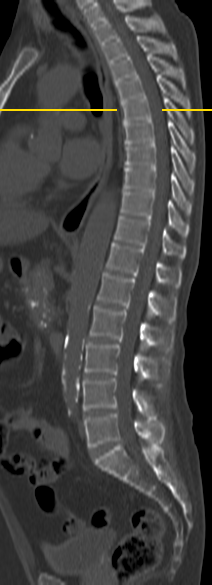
The yellow line on this side view shows where the following axial slice lies.
The line runs through the body of T6.
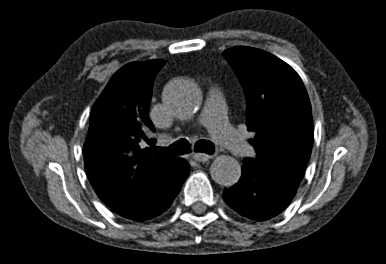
Transverse CT slice, soft-tissue window.
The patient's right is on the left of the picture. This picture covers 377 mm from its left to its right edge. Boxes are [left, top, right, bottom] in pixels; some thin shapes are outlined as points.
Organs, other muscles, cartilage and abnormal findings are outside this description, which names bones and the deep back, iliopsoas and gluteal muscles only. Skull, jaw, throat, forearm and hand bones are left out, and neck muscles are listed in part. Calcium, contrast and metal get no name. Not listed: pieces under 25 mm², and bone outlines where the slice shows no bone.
| Structure | Location |
|---|---|
| part of T5 | [196, 236, 200, 241] |
| T6 vertebra | [184, 173, 212, 205] and [181, 213, 217, 228] |
| left 3rd rib | [281, 58, 308, 83] |
| left 4th rib | [315, 122, 320, 144] |
| left 5th rib | [305, 164, 314, 183] |
| left 6th rib | [273, 201, 298, 226] |
| left 7th rib | [218, 207, 228, 218] |
| right 3rd rib | [79, 109, 87, 128] |
| right 4th rib | [75, 145, 80, 160] |
| right 5th rib | [78, 169, 84, 188] |
| right 6th rib | [95, 202, 121, 228] |
| right 7th rib | [170, 207, 180, 220] |
| sternum | [169, 39, 204, 52] |
| left scapula | [299, 147, 345, 211] |
| right scapula | outline 50,163 56,163 61,167 67,192 83,215 93,221 101,222 104,225 103,228 84,219 67,197 62,179 50,168 |
| left deep back muscles | [205, 222, 240, 240] |
| right deep back muscles | [159, 222, 194, 240] |